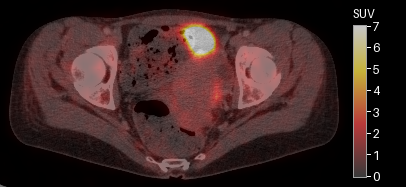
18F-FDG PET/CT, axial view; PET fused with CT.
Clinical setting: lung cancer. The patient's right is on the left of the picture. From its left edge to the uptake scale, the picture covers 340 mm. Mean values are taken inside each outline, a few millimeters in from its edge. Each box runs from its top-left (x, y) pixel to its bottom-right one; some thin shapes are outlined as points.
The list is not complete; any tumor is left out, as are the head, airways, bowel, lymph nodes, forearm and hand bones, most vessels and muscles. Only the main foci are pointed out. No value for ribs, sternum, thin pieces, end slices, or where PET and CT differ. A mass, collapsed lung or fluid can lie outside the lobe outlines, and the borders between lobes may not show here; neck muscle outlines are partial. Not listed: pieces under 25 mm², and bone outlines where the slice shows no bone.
Pelvic level.
On this slice:
- Left external iliac or femoral artery: (243, 30) to (250, 37)
- Right external iliac or femoral artery: (103, 27) to (110, 34)
- Left external iliac or femoral vein: (231, 33) to (242, 46)
- Right external iliac or femoral vein: (111, 32) to (120, 45)
- Left gluteus maximus: outline (314, 95) (307, 119) (299, 125) (255, 137) (222, 156) (212, 154) (221, 138) (247, 121) (293, 106); mean SUV 0.6
- Right gluteus maximus: outline (38, 90) (116, 127) (142, 152) (148, 163) (138, 162) (116, 146) (86, 132) (47, 122) (38, 102); mean SUV 0.5
- Left gluteus medius: (284, 50) to (320, 105); mean SUV 0.7
- Right gluteus medius: (27, 38) to (56, 94); mean SUV 0.7
- Left gluteus minimus: outline (297, 46) (303, 47) (303, 63) (299, 76) (285, 94) (275, 97) (275, 90) (288, 76) (294, 63); mean SUV 0.9
- Right gluteus minimus: outline (54, 44) (57, 47) (57, 65) (73, 86) (76, 92) (74, 94) (67, 91) (50, 71) (49, 50)
- Left iliopsoas muscle: (246, 24) to (285, 46); mean SUV 0.6
- Right iliopsoas muscle: (70, 21) to (106, 43); mean SUV 0.6
- Left iliac bone and acetabulum: (235, 46) to (280, 108); mean SUV 1.3
- Right pelvic bone around the acetabulum: (75, 46) to (117, 109); mean SUV 1.1
- Sacrum: (147, 157) to (188, 171) and (195, 154) to (203, 159)
- Left femur: (249, 58) to (276, 82)
- Right femur: (70, 53) to (105, 86); mean SUV 0.7
There is also increased uptake at (182, 25) to (215, 56) (peak above the display maximum of SUV 7).